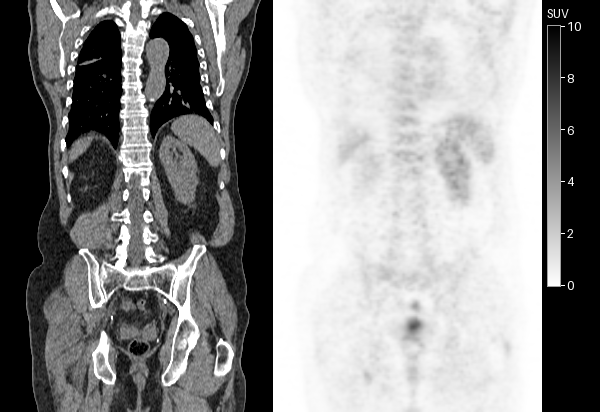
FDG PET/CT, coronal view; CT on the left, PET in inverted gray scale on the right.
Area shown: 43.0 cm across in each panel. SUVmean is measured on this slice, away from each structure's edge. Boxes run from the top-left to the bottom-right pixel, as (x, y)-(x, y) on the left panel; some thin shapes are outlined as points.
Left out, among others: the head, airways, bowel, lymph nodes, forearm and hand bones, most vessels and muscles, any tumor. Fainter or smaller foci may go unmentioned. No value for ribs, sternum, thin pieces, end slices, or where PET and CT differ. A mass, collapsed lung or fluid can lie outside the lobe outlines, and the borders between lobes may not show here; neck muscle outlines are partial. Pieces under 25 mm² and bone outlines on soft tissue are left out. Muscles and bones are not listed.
The plane lies in the back part of the trunk.
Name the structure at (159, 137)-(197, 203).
Left kidney, SUVmean 2.8.
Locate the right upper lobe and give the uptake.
At (77, 21)-(119, 63); SUVmean 0.8.
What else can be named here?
Left upper lobe: (149, 13)-(198, 66); SUVmean 0.6
Spleen: (171, 116)-(220, 166); SUVmean 2.2
Liver: (70, 139)-(91, 160)
Right lower lobe: (66, 51)-(121, 147); SUVmean 0.8
Left lower lobe: (150, 58)-(212, 136); SUVmean 0.9
Aorta: (145, 39)-(168, 102); SUVmean 1.8
On PET there is increased uptake at (186, 159)-(189, 164), in or next to the left kidney (peak SUV 4.4 in this picture).
There is also increased uptake at (134, 320)-(147, 332) (peak SUV 6.7 in this picture).